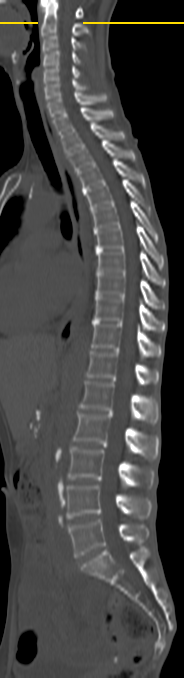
Sagittal CT along the spine; the yellow line, broken over the vertebra, marks the level of the next picture.
The slice is at C2.
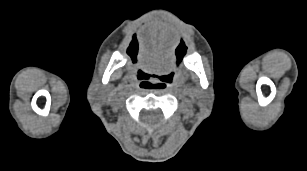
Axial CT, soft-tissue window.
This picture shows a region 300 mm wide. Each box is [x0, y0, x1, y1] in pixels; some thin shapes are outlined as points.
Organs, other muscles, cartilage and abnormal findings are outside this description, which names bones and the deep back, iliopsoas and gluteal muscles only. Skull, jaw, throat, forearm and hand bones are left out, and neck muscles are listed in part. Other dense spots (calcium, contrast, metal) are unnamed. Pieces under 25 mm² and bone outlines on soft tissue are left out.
| Structure | Location |
|---|---|
| C2 | [126, 93, 176, 117] |
| left humerus | [256, 76, 275, 106] |
| right humerus | [31, 89, 50, 115] |